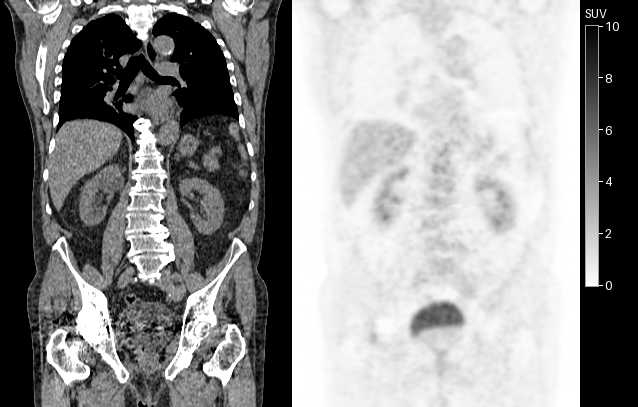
[18F]FDG PET/CT, coronal slice; CT on the left, PET in inverted gray scale on the right.
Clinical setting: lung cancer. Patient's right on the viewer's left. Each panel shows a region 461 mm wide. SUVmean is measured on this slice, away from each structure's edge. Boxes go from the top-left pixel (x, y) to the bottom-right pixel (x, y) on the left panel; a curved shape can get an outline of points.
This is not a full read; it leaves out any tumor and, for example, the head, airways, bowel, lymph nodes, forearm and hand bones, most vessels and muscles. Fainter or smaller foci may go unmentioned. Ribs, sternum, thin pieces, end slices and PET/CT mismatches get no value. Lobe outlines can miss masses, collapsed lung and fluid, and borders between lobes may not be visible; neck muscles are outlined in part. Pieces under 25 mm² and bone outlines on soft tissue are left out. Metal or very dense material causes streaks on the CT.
The plane lies in the back part of the trunk.
Structures:
Left kidney: (179, 176) to (224, 233); SUVmean about 2.7
Right kidney: (79, 163) to (123, 224); SUVmean about 2.4
Liver: (48, 120) to (121, 209); SUVmean about 2.1
Left lower lobe: (181, 90) to (238, 123) and (177, 98) to (186, 106); SUVmean about 0.4
Right lower lobe: outline (103, 92) (102, 98) (98, 102) (101, 105) (103, 103) (106, 109) (108, 107) (114, 111) (117, 116) (116, 123) (123, 128) (124, 124) (120, 113) (122, 114) (126, 120) (125, 125) (130, 124) (131, 136) (116, 123) (105, 119) (103, 115) (102, 117) (99, 117) (98, 113) (95, 117) (92, 115) (79, 115) (86, 112) (85, 108) (84, 110) (80, 108) (74, 112) (73, 119) (63, 121) (60, 127) (57, 128) (60, 103) (93, 98) and (123, 98) to (127, 100); SUVmean about 0.4
Left upper lobe: (153, 13) to (230, 100); SUVmean about 0.5
Right upper lobe: (60, 15) to (140, 102); SUVmean about 0.4
Pancreas: (204, 154) to (217, 170); SUVmean about 1.3
Spleen: (229, 124) to (238, 138) and (239, 144) to (246, 158); SUVmean about 1.4
Stomach: (178, 135) to (198, 155); SUVmean about 1.7
Left atrium: (142, 94) to (170, 115); SUVmean about 1.7
Aorta: (157, 122) to (177, 145) and (155, 36) to (174, 53); SUVmean about 1.6
Left iliac artery: (171, 272) to (181, 280) and (178, 283) to (184, 293)
Left iliac vein: (157, 268) to (181, 301); SUVmean about 1.6
Right iliac vein: (117, 266) to (133, 288); SUVmean about 1.8
Portal and splenic vein: (204, 158) to (205, 162)
Pulmonary artery: (157, 64) to (178, 76); SUVmean about 1.8
Left gluteus medius: (232, 253) to (252, 322); SUVmean about 0.7
Right gluteus medius: (38, 253) to (67, 333); SUVmean about 0.7
Left gluteus minimus: (215, 274) to (230, 322); SUVmean about 0.8
Right gluteus minimus: (65, 274) to (81, 312); SUVmean about 0.8
Left iliopsoas: outline (168, 188) (174, 195) (177, 213) (184, 221) (191, 236) (191, 271) (202, 276) (207, 268) (211, 264) (217, 263) (226, 249) (229, 249) (228, 260) (224, 267) (210, 282) (195, 292) (192, 292) (185, 284) (185, 279) (176, 265) (176, 246) (171, 239) (170, 227) (165, 218) (165, 199); SUVmean about 0.8
Right iliopsoas: outline (123, 189) (126, 193) (126, 202) (123, 206) (123, 248) (116, 271) (112, 274) (108, 284) (104, 288) (96, 288) (82, 278) (79, 270) (73, 265) (72, 259) (79, 270) (84, 266) (92, 266) (96, 270) (101, 269) (104, 234) (110, 214); SUVmean about 0.8
Left ilium, acetabulum and ischium: outline (234, 238) (238, 238) (246, 248) (228, 268) (217, 287) (211, 308) (216, 320) (214, 323) (209, 323) (207, 327) (206, 325) (198, 330) (201, 338) (198, 346) (191, 353) (188, 365) (186, 367) (183, 365) (172, 377) (172, 380) (167, 380) (164, 371) (167, 364) (178, 352) (187, 300) (190, 294) (205, 287) (225, 267) (231, 254) (232, 240); SUVmean about 1.0
Right hip bone: outline (60, 236) (64, 238) (69, 260) (76, 273) (103, 294) (106, 300) (106, 310) (112, 340) (114, 341) (114, 350) (120, 363) (128, 371) (126, 382) (120, 382) (115, 369) (84, 338) (77, 325) (77, 313) (82, 308) (81, 291) (77, 286) (76, 279) (68, 269) (67, 264) (63, 262) (57, 249) (51, 248); SUVmean about 0.8
Left clavicle: (188, 0) to (194, 1)
Right clavicle: (84, 0) to (91, 3)
Left femur: (203, 324) to (244, 387) and (195, 321) to (210, 340); SUVmean about 0.5
Right femur: (46, 328) to (88, 383); SUVmean about 0.5
Left humerus: (224, 0) to (253, 12); SUVmean about 0.4
Right humerus: (26, 0) to (58, 14); SUVmean about 0.4
Left scapula: (223, 2) to (236, 14) and (202, 0) to (210, 3)
Right scapula: (35, 47) to (48, 112) and (43, 4) to (60, 23) and (71, 0) to (80, 5); SUVmean about 1.0
Vertebrae (parts of 11 levels): (123, 0) to (128, 1) and (152, 0) to (155, 3) and (140, 6) to (144, 7) and (128, 6) to (152, 23) and (131, 24) to (150, 37) and (141, 124) to (152, 138) and (139, 139) to (158, 155) and (138, 156) to (158, 172) and (135, 174) to (163, 190) and (128, 191) to (162, 211) and (128, 214) to (163, 232) and (129, 233) to (164, 254) and (134, 255) to (167, 277); SUVmean about 2.0
Right ribs: (98, 6) to (125, 14) and (126, 19) to (127, 23) and (72, 26) to (81, 33) and (63, 41) to (69, 46) and (58, 54) to (62, 61) and (56, 66) to (60, 74) and (54, 79) to (60, 85) and (53, 92) to (59, 102) and (53, 114) to (57, 127) and (49, 139) to (53, 151) and (43, 169) to (47, 179) and (46, 204) to (50, 213)
Left ribs: (154, 4) to (187, 14) and (202, 21) to (210, 29) and (217, 39) to (224, 46) and (223, 51) to (229, 59) and (227, 64) to (233, 70) and (230, 77) to (236, 85) and (234, 94) to (240, 106) and (239, 114) to (244, 128) and (248, 143) to (252, 155) and (251, 173) to (254, 179) and (249, 201) to (252, 209)
Increased uptake in or close to the right kidney lies at (91, 216) to (95, 218); peak SUV 4.6 in this picture.
Further areas of uptake in the abdomen or pelvis: (119, 302) to (170, 333); peak SUV 7.1 in this picture.